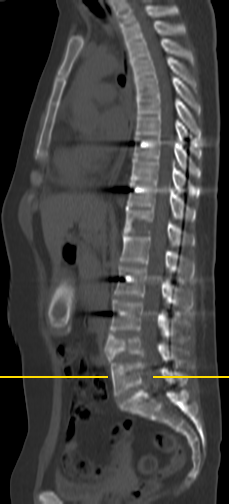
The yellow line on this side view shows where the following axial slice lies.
The slice is at L5.
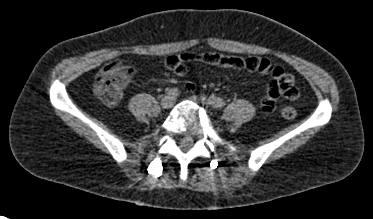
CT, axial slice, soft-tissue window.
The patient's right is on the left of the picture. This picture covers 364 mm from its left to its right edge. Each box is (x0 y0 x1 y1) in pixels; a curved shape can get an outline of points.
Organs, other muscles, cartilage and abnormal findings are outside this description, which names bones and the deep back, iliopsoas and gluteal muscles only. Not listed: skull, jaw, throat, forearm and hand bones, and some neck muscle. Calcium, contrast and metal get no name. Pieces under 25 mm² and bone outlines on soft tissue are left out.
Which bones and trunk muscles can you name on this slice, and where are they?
| Structure | Location |
|---|---|
| L5 vertebra | (163 101 220 142) and outline 168,141 181,153 190,152 195,144 202,141 208,156 195,156 191,159 183,179 177,157 170,152 161,151 161,147 |
| left ilium | outline 325,98 331,106 327,122 311,126 275,148 259,168 249,166 249,158 255,149 304,123 |
| right ilium | outline 55,78 63,83 68,99 84,116 122,143 125,159 118,162 90,126 52,103 49,89 |
| left deep back muscles | (191 163 247 191) |
| right deep back muscles | (128 152 177 188) |
| left gluteus medius | outline 311,127 317,127 317,132 307,145 290,156 271,159 278,147 |
| right gluteus medius | outline 58,112 73,116 85,124 102,141 105,149 97,148 64,125 |
| left psoas | (221 100 253 125) |
| right psoas | (129 93 159 120) |